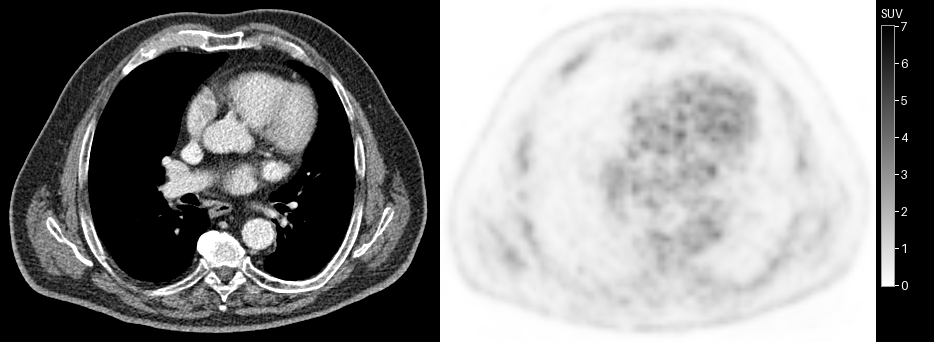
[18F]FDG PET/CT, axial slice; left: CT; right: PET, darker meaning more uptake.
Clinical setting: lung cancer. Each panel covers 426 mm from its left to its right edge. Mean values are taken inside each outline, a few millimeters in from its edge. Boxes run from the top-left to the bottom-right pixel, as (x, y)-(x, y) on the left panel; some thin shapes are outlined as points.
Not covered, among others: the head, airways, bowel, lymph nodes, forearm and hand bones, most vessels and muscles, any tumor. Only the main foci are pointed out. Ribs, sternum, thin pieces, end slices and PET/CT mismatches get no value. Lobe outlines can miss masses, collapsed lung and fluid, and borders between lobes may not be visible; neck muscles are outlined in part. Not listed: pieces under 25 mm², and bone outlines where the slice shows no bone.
Chest.
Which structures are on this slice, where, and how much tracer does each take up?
The left lower lobe is at (264, 197)-(352, 280), SUVmean 0.6. Right lower lobe, (90, 194)-(208, 281), SUVmean 0.5. Right middle lobe (89, 54)-(226, 198): SUVmean 0.4. Left upper lobe (272, 62)-(354, 201): SUVmean 0.5. The right upper lobe is at (124, 54)-(197, 87) and (89, 182)-(109, 198). The myocardium is at (258, 84)-(317, 156), SUVmean 2.3. Left atrium, (226, 165)-(252, 190), SUVmean 2.1. The right atrium is at (186, 96)-(212, 136), SUVmean 1.9. Right ventricle (213, 71)-(288, 127): SUVmean 1.9. Aorta, (203, 117)-(249, 152) and (241, 217)-(274, 249), SUVmean 2.2. Pulmonary artery, (169, 173)-(209, 195), SUVmean 2.0. The left deep back muscles are at (230, 290)-(271, 309), SUVmean 0.9. Right deep back muscles (173, 290)-(217, 310): SUVmean 1.0. Left scapula: outline (386, 208) (392, 211) (391, 219) (366, 250) (359, 256) (354, 256) (356, 250) (373, 238). Right scapula: outline (49, 218) (56, 223) (62, 235) (76, 247) (79, 253) (91, 262) (91, 265) (81, 261) (67, 243) (58, 240) (51, 233) (47, 227). Sternum: (201, 32)-(243, 51). Vertebrae (parts of two levels) at (200, 233)-(244, 268) and (205, 273)-(219, 283) and (231, 273)-(244, 283) and (210, 284)-(238, 300) and (250, 287)-(258, 292). Right ribs at (122, 50)-(152, 75) and (79, 125)-(92, 178) and outline (82, 221) (88, 221) (92, 225) (106, 264) (114, 275) (93, 253) (82, 227) and outline (201, 262) (206, 271) (194, 283) (174, 292) (153, 292) (188, 278) (197, 270). Left ribs at (333, 79)-(352, 118) and (355, 137)-(365, 175) and outline (358, 210) (360, 221) (354, 241) (342, 263) (322, 286) (278, 292) (245, 274) (243, 268) (248, 258) (255, 269) (282, 281) (303, 282) (319, 276) (340, 250).